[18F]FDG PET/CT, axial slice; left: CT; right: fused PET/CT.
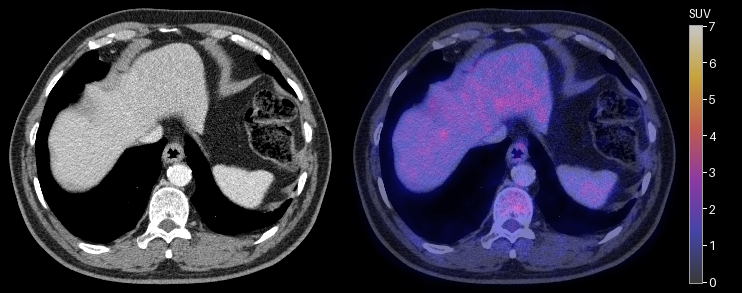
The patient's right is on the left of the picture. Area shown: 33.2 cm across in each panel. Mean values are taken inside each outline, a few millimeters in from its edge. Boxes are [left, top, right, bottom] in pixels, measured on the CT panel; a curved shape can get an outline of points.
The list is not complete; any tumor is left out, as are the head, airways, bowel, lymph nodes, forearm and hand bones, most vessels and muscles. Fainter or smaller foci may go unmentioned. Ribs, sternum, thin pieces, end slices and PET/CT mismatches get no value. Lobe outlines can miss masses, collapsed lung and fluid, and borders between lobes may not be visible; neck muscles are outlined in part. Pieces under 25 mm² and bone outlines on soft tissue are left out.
Level of the lung bases and upper abdomen.
Structures:
Liver: [48, 42, 208, 189]; SUVmean 1.9
Left lower lobe: outline 186,136 204,156 214,184 228,201 245,210 265,213 276,210 290,199 281,217 268,226 244,234 222,234 211,229 191,200 197,184 186,160; SUVmean 0.4
Right lower lobe: outline 74,96 76,100 69,101 54,114 45,138 51,177 68,193 85,193 99,185 129,148 144,147 165,139 159,156 158,177 151,185 141,215 131,229 105,243 72,234 54,214 38,180 35,139 43,111 51,99; SUVmean 0.3
Right middle lobe: [49, 51, 108, 100]; SUVmean 0.3
Left upper lobe: [257, 56, 288, 87]
Spleen: [212, 164, 273, 207]; SUVmean 1.6
Aorta: [166, 164, 191, 186]; SUVmean 1.4
Inferior vena cava: [140, 125, 162, 143]
Left deep back muscles: [174, 239, 231, 266]; SUVmean 0.9
Right deep back muscles: [111, 241, 164, 266]; SUVmean 0.7
Vertebrae (parts of two levels): [137, 188, 190, 247] and [166, 250, 171, 257]; SUVmean 2.0
Right ribs: [46, 71, 61, 95] and [31, 124, 37, 144] and [34, 179, 45, 207] and [80, 244, 108, 252]
Left ribs: [288, 79, 301, 100] and [305, 124, 310, 141] and [297, 173, 305, 193] and [254, 228, 275, 243]